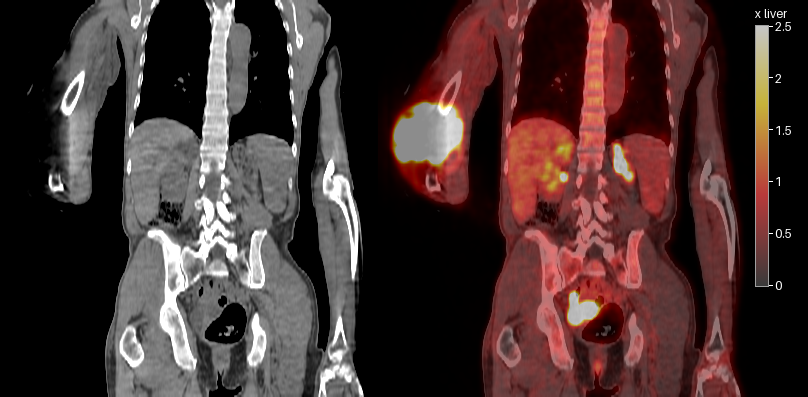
FDG PET/CT, coronal slice; left: CT; right: fused PET/CT.
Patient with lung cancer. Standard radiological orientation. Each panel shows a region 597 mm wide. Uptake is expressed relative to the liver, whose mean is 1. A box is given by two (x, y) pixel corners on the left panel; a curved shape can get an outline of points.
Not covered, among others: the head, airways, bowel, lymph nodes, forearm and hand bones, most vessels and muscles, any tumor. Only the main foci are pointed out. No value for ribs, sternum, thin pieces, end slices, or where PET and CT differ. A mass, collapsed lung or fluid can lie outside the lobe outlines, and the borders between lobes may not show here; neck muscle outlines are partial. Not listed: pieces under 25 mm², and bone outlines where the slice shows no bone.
The plane lies in the back part of the trunk.
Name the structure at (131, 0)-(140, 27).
Right scapula.
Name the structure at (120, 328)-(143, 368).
Right femur, mean uptake 0.2 times the liver's.
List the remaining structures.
Left ribs: (231, 0)-(234, 8) and (275, 0)-(282, 8) and (283, 22)-(288, 30) and (287, 44)-(291, 55) and (288, 66)-(292, 77) and (290, 91)-(292, 102) and (293, 116)-(296, 127) and (293, 144)-(296, 155) and (289, 178)-(291, 187)
Sacrum: (180, 247)-(227, 287) and (227, 250)-(250, 287); mean uptake 0.8 times the liver's
Left humerus: (323, 159)-(336, 196); mean uptake 0.2 times the liver's
Right kidney: (161, 147)-(186, 199); mean uptake 1.2 times the liver's
Right upper lobe: (146, 0)-(208, 43); mean uptake 0.2 times the liver's
Left gluteus medius: (262, 238)-(280, 290); mean uptake 0.3 times the liver's
Liver: (132, 119)-(192, 224); mean uptake on this slice 1.0 times the whole liver's mean
Left ilium: (250, 228)-(266, 287); mean uptake 0.8 times the liver's
Right humerus: (63, 72)-(83, 115); mean uptake 0.6 times the liver's
Left hip bone: (247, 313)-(265, 365); mean uptake 0.5 times the liver's
Right lower lobe: (135, 19)-(209, 137); mean uptake 0.2 times the liver's
Right ribs: (151, 0)-(158, 8) and (206, 3)-(211, 8) and (144, 16)-(149, 27) and (141, 34)-(146, 43) and (140, 53)-(144, 65) and (138, 75)-(142, 87) and (134, 94)-(138, 108) and (129, 122)-(132, 137) and (127, 159)-(130, 174)
Right psoas: (184, 159)-(197, 218); mean uptake 0.4 times the liver's
Right gluteus medius: (119, 238)-(159, 327); mean uptake 0.4 times the liver's
Vertebrae (parts of 14 levels): (213, 3)-(231, 18) and (212, 19)-(230, 33) and (210, 34)-(227, 46) and (209, 47)-(226, 62) and (208, 63)-(225, 77) and (206, 78)-(226, 93) and (204, 91)-(227, 112) and (203, 109)-(227, 130) and (201, 131)-(227, 146) and (198, 147)-(227, 168) and outline (200, 169) (224, 169) (224, 171) (209, 171) (208, 174) (204, 174) (202, 187) (200, 187) and (222, 175)-(229, 187) and (216, 191)-(230, 221) and (195, 194)-(213, 224) and (230, 213)-(235, 218) and outline (201, 216) (204, 216) (204, 224) (207, 228) (218, 219) (223, 227) (230, 231) (228, 237) (224, 237) (222, 231) (216, 227) (211, 234) (210, 240) (206, 240) (204, 225) (200, 224) (198, 227) and outline (200, 231) (203, 231) (205, 244) (209, 244) (214, 238) (222, 238) (228, 244) (233, 244) (233, 249) (229, 252) (227, 247) (223, 243) (219, 243) (218, 240) (209, 249) (204, 249) (202, 243) (197, 243) (196, 246) (193, 246) (193, 241) (199, 240); mean uptake 1.0 times the liver's
Aorta: (228, 25)-(251, 115); mean uptake 0.6 times the liver's
Left upper lobe: (235, 0)-(274, 18); mean uptake 0.2 times the liver's
Left deep back muscles: (231, 203)-(253, 233)
Right gluteus minimus: (157, 284)-(162, 299) and (149, 313)-(155, 321)
Left scapula: outline (289, 0) (292, 0) (294, 6) (295, 24) (298, 33) (302, 38) (301, 46) (297, 46) (296, 43) (293, 6)
Left gluteus maximus: (275, 266)-(310, 396); mean uptake 0.2 times the liver's
Left psoas: (229, 163)-(235, 177)
Right hip bone: outline (154, 228) (158, 228) (159, 231) (166, 234) (171, 244) (176, 244) (177, 247) (180, 247) (179, 268) (183, 278) (184, 290) (180, 290) (176, 294) (174, 302) (186, 331) (186, 340) (192, 358) (196, 359) (194, 368) (191, 371) (188, 371) (187, 368) (182, 368) (181, 365) (177, 365) (171, 338) (159, 324) (160, 309) (165, 299) (165, 266) (161, 244) (157, 240) (152, 240) (151, 237) (148, 237) (148, 231) (153, 231); mean uptake 0.7 times the liver's
Spleen: (247, 134)-(287, 212); mean uptake 0.7 times the liver's
Left kidney: (234, 144)-(259, 187); mean uptake 2.1 times the liver's
Left lower lobe: (229, 6)-(292, 143); mean uptake 0.2 times the liver's
Increased uptake in or close to the left kidney lies at (237, 144)-(254, 180); peak above 2.5 times the liver's mean, the top of the scale. On PET there is increased uptake at (183, 147)-(185, 149) and (183, 172)-(190, 180), in or next to the right kidney (brightest of these: peak above 2.5 times the liver's mean, the top of the scale).
Increased uptake at the level of the lower chest or upper abdomen, 26 cm right of the midline covers (17, 100)-(85, 165) (peak above 2.5 times the liver's mean, the top of the scale).
There is increased uptake at (191, 291)-(221, 324) (peak above 2.5 times the liver's mean, the top of the scale).